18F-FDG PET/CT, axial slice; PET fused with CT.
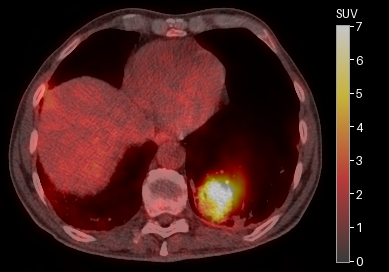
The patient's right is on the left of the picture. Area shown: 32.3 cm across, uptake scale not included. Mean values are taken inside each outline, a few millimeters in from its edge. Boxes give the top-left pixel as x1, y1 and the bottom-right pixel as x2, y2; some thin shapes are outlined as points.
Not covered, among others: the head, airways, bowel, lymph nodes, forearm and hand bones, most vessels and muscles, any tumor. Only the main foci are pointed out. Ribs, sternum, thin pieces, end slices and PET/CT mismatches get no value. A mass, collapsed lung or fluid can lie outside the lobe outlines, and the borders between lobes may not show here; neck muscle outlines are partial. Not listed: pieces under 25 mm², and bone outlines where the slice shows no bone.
Lower chest and upper abdomen.
The liver is at x1=40 y1=78 x2=127 y2=191, SUVmean about 2.1. The left lower lobe is at x1=185 y1=121 x2=296 y2=208, SUVmean about 0.7. Right lower lobe, x1=37 y1=143 x2=156 y2=231, SUVmean about 1.0. The right middle lobe is at x1=51 y1=29 x2=138 y2=86, SUVmean about 0.3. The left upper lobe is at x1=286 y1=113 x2=298 y2=137. Myocardium outline 200,47 219,53 227,61 230,69 227,92 215,114 204,125 187,134 177,134 160,122 160,101 183,58: SUVmean about 1.5. Right atrium at x1=131 y1=92 x2=150 y2=114. Left ventricle, x1=169 y1=55 x2=222 y2=123, SUVmean about 1.8. The right ventricle is at x1=129 y1=41 x2=199 y2=108, SUVmean about 1.4. Aorta x1=157 y1=141 x2=184 y2=168: SUVmean about 1.6. Inferior vena cava x1=122 y1=110 x2=153 y2=142: SUVmean about 1.9. Left deep back muscles x1=169 y1=234 x2=224 y2=251: SUVmean about 1.0. Right deep back muscles x1=114 y1=234 x2=158 y2=253: SUVmean about 0.9. The sternum is at x1=163 y1=19 x2=185 y2=35. Vertebrae (parts of three levels) x1=149 y1=169 x2=185 y2=186 and x1=143 y1=187 x2=185 y2=217 and x1=134 y1=223 x2=187 y2=242 and x1=160 y1=241 x2=165 y2=254: SUVmean about 1.6. The right ribs are at x1=59 y1=40 x2=76 y2=59 and x1=32 y1=86 x2=44 y2=105 and x1=29 y1=130 x2=36 y2=152 and x1=32 y1=173 x2=45 y2=205 and x1=65 y1=227 x2=95 y2=240. The left ribs are at x1=265 y1=41 x2=275 y2=51 and x1=294 y1=83 x2=304 y2=100 and x1=299 y1=121 x2=305 y2=143 and x1=293 y1=164 x2=301 y2=188 and x1=243 y1=217 x2=278 y2=240.
There is a focus of increased uptake in the chest, left of the midline, next to the left lower lobe (peak over SUV 7, where the scale ends), at x1=195 y1=177 x2=243 y2=219.